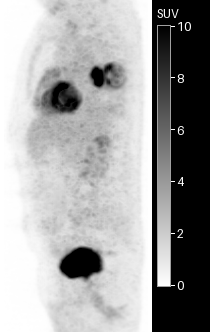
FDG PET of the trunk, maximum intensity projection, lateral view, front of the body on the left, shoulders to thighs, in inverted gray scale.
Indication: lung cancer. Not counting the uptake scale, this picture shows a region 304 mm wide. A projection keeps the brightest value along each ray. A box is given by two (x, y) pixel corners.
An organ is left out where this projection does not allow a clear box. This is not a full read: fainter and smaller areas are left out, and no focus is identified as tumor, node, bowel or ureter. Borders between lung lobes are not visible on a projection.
Heart, (32, 60)-(100, 117), peak above SUV 10, the top of the scale. Liver, (23, 100)-(117, 172), projected value about SUV 2.8. The urinary bladder is at (56, 244)-(104, 282), peak above SUV 10, the top of the scale. The kidney region is at (75, 130)-(115, 184), peak SUV 5.9 in this picture.
An area of increased uptake lies at the level of the chest, covering (86, 59)-(126, 92); peak above SUV 10, the top of the scale. There is a focus of increased uptake at the level of the chest (peak SUV 4.3 in this picture), at (62, 66)-(70, 74). Focal uptake at the level of the chest, at (66, 22)-(77, 35): peak SUV 3.9 in this picture.